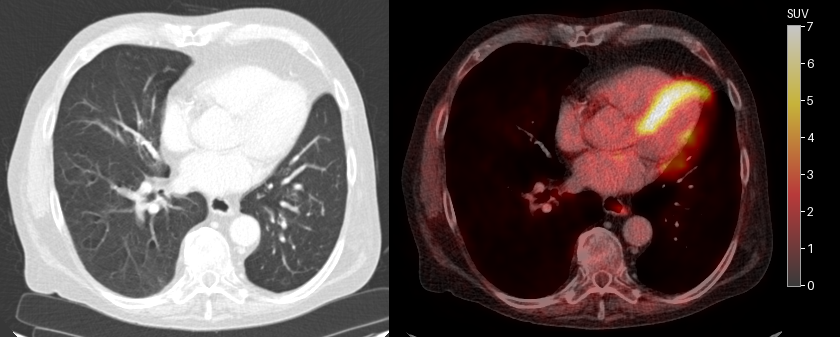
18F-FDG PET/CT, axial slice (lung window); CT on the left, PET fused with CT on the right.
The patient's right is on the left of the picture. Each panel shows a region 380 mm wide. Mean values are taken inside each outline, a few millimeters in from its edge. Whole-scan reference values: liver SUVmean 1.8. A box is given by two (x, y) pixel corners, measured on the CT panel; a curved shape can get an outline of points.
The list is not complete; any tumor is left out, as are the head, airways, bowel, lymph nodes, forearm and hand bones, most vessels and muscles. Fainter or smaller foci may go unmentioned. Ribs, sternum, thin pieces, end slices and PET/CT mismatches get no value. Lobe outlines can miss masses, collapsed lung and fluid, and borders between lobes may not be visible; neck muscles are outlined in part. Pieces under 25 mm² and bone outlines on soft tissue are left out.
The slice passes through the chest.
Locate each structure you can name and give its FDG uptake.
Anatomy and uptake:
- Lower lobe of the left lung: (240, 131)-(347, 293); mean SUV 0.4, well below the liver
- Lower lobe of the right lung: (52, 141)-(207, 297) and (145, 192)-(155, 202); mean SUV 0.3, well below the liver
- Middle lobe of the right lung: (52, 44)-(192, 173); mean SUV 0.3, well below the liver
- Upper lobe of the left lung: (310, 94)-(341, 136); mean SUV 0.5, well below the liver
- Heart muscle: outline (282, 80) (296, 81) (304, 87) (309, 95) (309, 116) (289, 150) (272, 162) (263, 162) (260, 155) (275, 146) (296, 119) (296, 95) (286, 91) (276, 97) (250, 130) (237, 122) (237, 115) (260, 92); mean SUV 3.9, well above the liver
- Left atrium: (180, 146)-(259, 194); mean SUV 1.8, similar to the liver
- Right atrium: (159, 97)-(193, 151); mean SUV 1.3, below the liver
- Left ventricle: (233, 92)-(296, 157); mean SUV 2.9, above the liver
- Right ventricle: (196, 63)-(282, 114); mean SUV 1.5, below the liver
- Aorta: (194, 109)-(232, 148) and (229, 215)-(259, 247); mean SUV 1.7, similar to the liver
- Left paraspinal muscles: (214, 297)-(258, 314); mean SUV 0.8
- Right paraspinal muscles: (165, 297)-(202, 314); mean SUV 0.9
- Sternum: (174, 28)-(211, 45)
- Vertebrae (parts of two levels): (176, 227)-(244, 303) and (205, 300)-(210, 319); mean SUV 1.2
- Right ribs: (63, 61)-(76, 76) and (43, 109)-(53, 139) and (51, 191)-(62, 233) and outline (186, 273) (190, 278) (173, 299) (168, 298) (165, 302) (148, 307) (122, 307) (102, 293) (128, 300) (158, 297) (169, 293)
- Left ribs: (302, 46)-(321, 65) and (334, 80)-(347, 110) and (348, 149)-(355, 185) and outline (342, 240) (341, 251) (332, 270) (309, 294) (290, 302) (266, 299) (278, 300) (304, 288) (322, 271) and (228, 273)-(237, 284) and (239, 288)-(247, 297)